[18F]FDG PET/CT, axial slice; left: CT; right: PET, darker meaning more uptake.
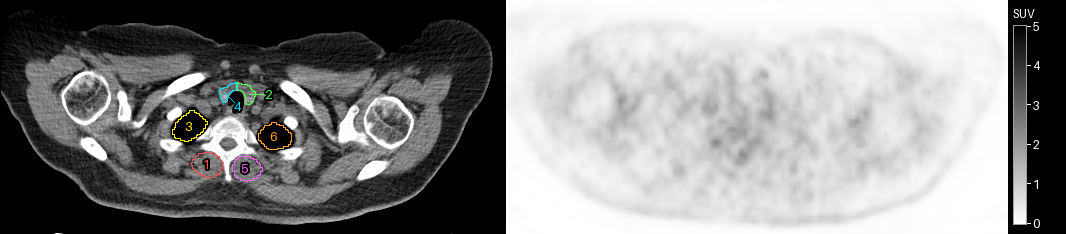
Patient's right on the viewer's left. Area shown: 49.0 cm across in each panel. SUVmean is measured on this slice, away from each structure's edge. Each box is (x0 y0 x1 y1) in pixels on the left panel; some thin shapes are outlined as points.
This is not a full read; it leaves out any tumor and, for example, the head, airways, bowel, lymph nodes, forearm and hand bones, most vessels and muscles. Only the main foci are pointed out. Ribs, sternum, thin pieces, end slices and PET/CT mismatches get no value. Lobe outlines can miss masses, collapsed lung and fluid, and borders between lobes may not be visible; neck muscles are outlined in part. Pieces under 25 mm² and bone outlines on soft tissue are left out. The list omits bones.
Level of the thoracic inlet.
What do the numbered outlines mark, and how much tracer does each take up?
1: right deep back muscles, SUVmean 0.9
2: left thyroid lobe
3: right upper lobe
4: right thyroid lobe
5: left deep back muscles, SUVmean 0.9
6: left upper lobe